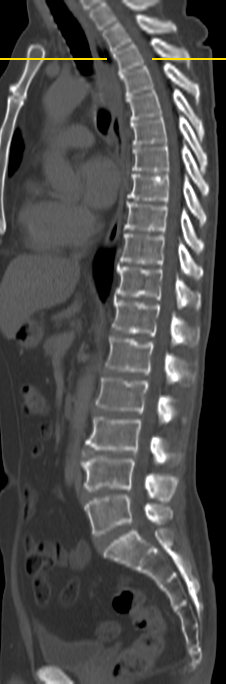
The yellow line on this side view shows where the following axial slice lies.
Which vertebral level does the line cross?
Level: T3.
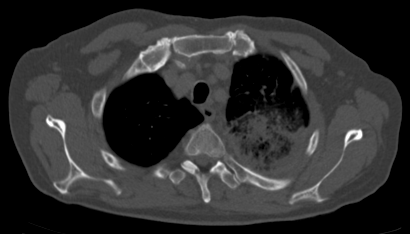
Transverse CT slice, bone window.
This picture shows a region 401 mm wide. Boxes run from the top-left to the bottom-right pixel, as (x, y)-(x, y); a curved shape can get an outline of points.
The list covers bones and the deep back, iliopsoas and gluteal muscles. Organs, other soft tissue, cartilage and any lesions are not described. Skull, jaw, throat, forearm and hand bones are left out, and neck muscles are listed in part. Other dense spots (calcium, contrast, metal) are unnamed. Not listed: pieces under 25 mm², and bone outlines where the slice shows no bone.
Structures:
- T3 vertebra: (185, 125)-(224, 156) and (182, 165)-(209, 201)
- Part of T4: (210, 162)-(238, 187) and (170, 169)-(184, 182) and (182, 160)-(197, 168)
- Left 1st rib: (241, 34)-(255, 56)
- Left 2nd rib: (282, 53)-(306, 93)
- Left 3rd rib: (305, 131)-(317, 155)
- Left 4th rib: outline (226, 155) (259, 176) (289, 182) (280, 189) (264, 189) (246, 177) (240, 181) (227, 164)
- Right 1st rib: (124, 40)-(167, 78)
- Right 2nd rib: (91, 89)-(104, 118)
- Right 3rd rib: (102, 151)-(124, 168)
- Right 4th rib: (156, 168)-(168, 177)
- Sternum: (172, 32)-(233, 57)
- Right clavicle: (174, 58)-(185, 68)
- Left scapula: outline (354, 128) (360, 129) (362, 136) (346, 146) (340, 162) (320, 183) (319, 193) (324, 199) (302, 198) (290, 202) (293, 192) (315, 184) (334, 166) (341, 156) (346, 132)
- Right scapula: outline (48, 115) (64, 121) (66, 144) (73, 160) (92, 176) (111, 176) (117, 180) (119, 192) (92, 180) (76, 179) (64, 193) (54, 186) (55, 181) (66, 175) (68, 162) (60, 134) (46, 123)
- Left deep back muscles: (210, 180)-(241, 202)
- Right deep back muscles: (162, 177)-(198, 199)